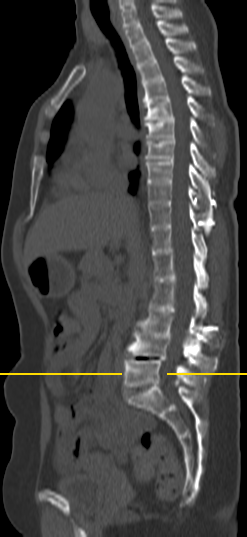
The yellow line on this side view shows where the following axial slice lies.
The line runs through the body of L5.
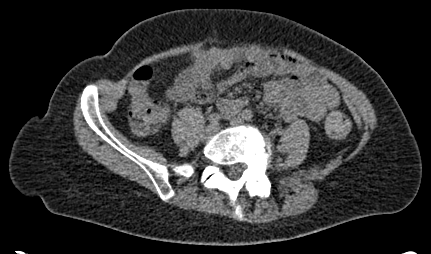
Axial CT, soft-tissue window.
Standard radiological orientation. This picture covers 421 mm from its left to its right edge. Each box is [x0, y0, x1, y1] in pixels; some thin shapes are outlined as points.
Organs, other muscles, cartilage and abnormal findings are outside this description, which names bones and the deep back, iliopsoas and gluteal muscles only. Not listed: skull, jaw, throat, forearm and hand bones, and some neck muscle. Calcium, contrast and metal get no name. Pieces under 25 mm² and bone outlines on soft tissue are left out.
Part of L4: [247, 180, 264, 195] and [236, 207, 241, 216]. The L5 vertebra is at [204, 127, 269, 203]. Right ilium at outline 87,85 97,87 98,112 115,138 133,153 166,168 168,183 174,191 166,201 137,162 119,152 88,124 81,107 82,93. Sacrum at [173, 163, 194, 176] and [204, 168, 212, 173]. Left deep back muscles at [244, 184, 314, 223]. The right deep back muscles are at [176, 184, 229, 215]. Right gluteus medius at outline 76,119 101,142 137,165 151,180 152,189 145,189 134,179 115,172 88,153 76,139. Left psoas at [278, 120, 308, 162]. Right psoas: [170, 108, 206, 147]. Right iliacus: outline 113,130 132,142 154,148 161,154 161,159 149,158 125,146.